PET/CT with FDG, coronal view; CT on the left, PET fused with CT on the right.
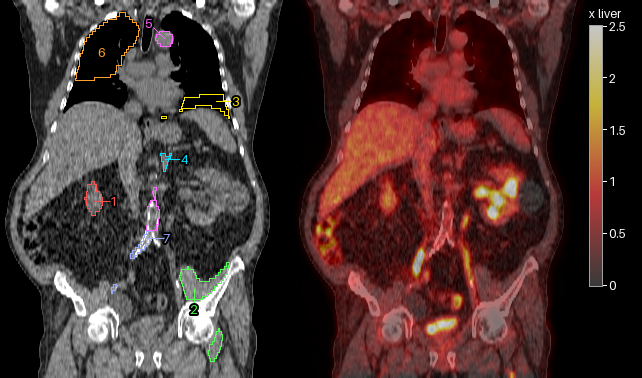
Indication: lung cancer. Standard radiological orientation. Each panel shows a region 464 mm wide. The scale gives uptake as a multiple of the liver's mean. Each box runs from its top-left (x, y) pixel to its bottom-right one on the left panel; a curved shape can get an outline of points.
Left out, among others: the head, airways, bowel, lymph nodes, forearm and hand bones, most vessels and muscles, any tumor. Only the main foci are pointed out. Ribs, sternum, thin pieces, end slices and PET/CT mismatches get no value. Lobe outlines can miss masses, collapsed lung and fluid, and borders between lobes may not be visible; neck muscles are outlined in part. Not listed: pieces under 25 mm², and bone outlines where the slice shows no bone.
The plane lies in the middle of the trunk.
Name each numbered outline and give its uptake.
1: right kidney, mean uptake 1.3 times the liver's
2: left iliopsoas, mean uptake 0.3 times the liver's
3: left lower lobe, mean uptake 0.3 times the liver's
4: left adrenal gland
5: aorta, mean uptake 0.8 times the liver's
6: right upper lobe, mean uptake 0.3 times the liver's
7: right iliac artery
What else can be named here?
Urinary bladder: (130, 316) to (164, 333); peak above 2.5 times the liver's mean, the top of the scale
Left kidney: (185, 169) to (226, 224) and (200, 203) to (206, 205); mean uptake 1.7 times the liver's
Liver: (23, 100) to (126, 221) and (133, 134) to (141, 152); here 1.0 times the whole liver's mean
Right lower lobe: (65, 94) to (126, 108)
Right middle lobe: (69, 75) to (125, 99); mean uptake 0.3 times the liver's
Left upper lobe: (161, 12) to (222, 96); mean uptake 0.3 times the liver's
Spleen: (181, 109) to (236, 152); mean uptake 0.5 times the liver's
Stomach: (151, 122) to (181, 143); mean uptake 0.6 times the liver's
Myocardium: (164, 91) to (179, 111)
Left atrium: (134, 78) to (172, 105); mean uptake 0.8 times the liver's
Right atrium: (133, 100) to (139, 105)
Left common iliac artery: (153, 231) to (159, 246)
Left iliac artery: (174, 278) to (180, 293)
Left iliac vein: (176, 294) to (182, 305)
Right iliac vein: (112, 291) to (115, 296)
Inferior vena cava: (117, 100) to (141, 221) and (137, 225) to (138, 230); mean uptake 0.8 times the liver's
Portal and splenic vein: (193, 141) to (201, 146)
Pulmonary artery: (130, 56) to (167, 74); mean uptake 0.7 times the liver's
Left gluteus minimus: (221, 278) to (238, 315); mean uptake 0.4 times the liver's
Right iliopsoas: (72, 281) to (107, 311) and (72, 331) to (87, 355); mean uptake 0.4 times the liver's
Left ilium and acetabulum: outline (236, 256) (241, 259) (243, 268) (239, 268) (238, 271) (230, 275) (225, 290) (214, 306) (213, 315) (195, 315) (189, 321) (185, 321) (181, 325) (181, 336) (179, 336) (178, 319) (182, 306) (185, 306) (186, 303) (196, 303) (197, 300) (204, 300) (205, 297) (208, 297) (226, 277) (232, 259) (235, 259); mean uptake 0.4 times the liver's
Left pubic bone: (153, 350) to (161, 368)
Right hip bone around the acetabulum: (89, 306) to (118, 336); mean uptake 0.4 times the liver's
Right ilium: outline (56, 272) (63, 272) (66, 283) (71, 287) (72, 293) (76, 297) (80, 297) (85, 306) (85, 315) (77, 315) (72, 297) (66, 296) (65, 293) (57, 290) (55, 283); mean uptake 0.6 times the liver's
Right pubic bone: (135, 350) to (143, 368)
Left clavicle: (197, 0) to (203, 5)
Right clavicle: (95, 0) to (102, 5)
Left femur: (185, 316) to (212, 343); mean uptake 0.2 times the liver's
Right femur: (88, 322) to (107, 343); mean uptake 0.2 times the liver's
Left humerus: (234, 0) to (253, 18); mean uptake 0.3 times the liver's
Right humerus: (45, 0) to (58, 11)
Right ribs: (105, 12) to (115, 21) and (90, 25) to (96, 30) and (79, 37) to (83, 46) and (75, 53) to (79, 61) and (71, 69) to (75, 74) and (67, 81) to (71, 90) and (60, 100) to (65, 108) and (51, 122) to (55, 130) and (43, 150) to (48, 161)
Left ribs: (182, 9) to (191, 18) and (203, 25) to (210, 33) and (214, 41) to (217, 49) and (218, 53) to (222, 61) and (220, 69) to (223, 74) and (223, 81) to (226, 90) and (226, 97) to (230, 108) and (233, 119) to (237, 127) and (240, 147) to (243, 155)
Increased uptake in or close to the left kidney lies at (183, 187) to (193, 196), (194, 194) to (209, 218) and (210, 178) to (221, 196); brightest of these: peak above 2.5 times the liver's mean, the top of the scale.
There is increased uptake outside the named organs at (119, 250) to (129, 274) (peak above 2.5 times the liver's mean, the top of the scale).